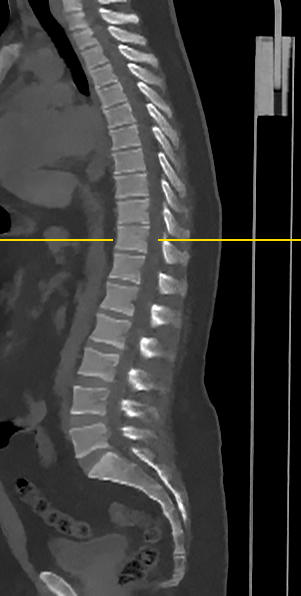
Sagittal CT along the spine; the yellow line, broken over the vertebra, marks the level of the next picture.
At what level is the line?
Level: T11.
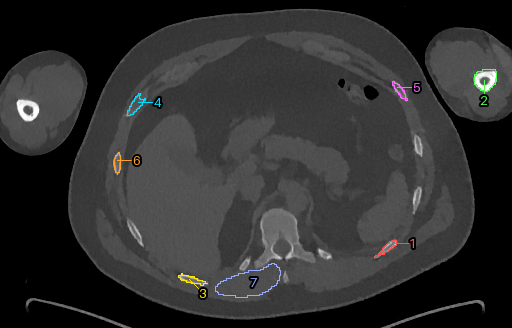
Axial CT, bone window.
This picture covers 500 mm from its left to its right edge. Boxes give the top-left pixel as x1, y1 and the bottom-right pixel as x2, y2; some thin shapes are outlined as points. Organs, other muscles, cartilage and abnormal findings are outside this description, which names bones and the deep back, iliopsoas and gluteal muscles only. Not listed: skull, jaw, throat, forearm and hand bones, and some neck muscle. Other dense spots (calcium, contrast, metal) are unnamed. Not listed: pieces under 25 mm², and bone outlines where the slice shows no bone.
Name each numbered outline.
1: left 10th rib
2: left humerus
3: right 10th rib
4: right 7th rib
5: left 7th rib
6: right 8th rib
7: right deep back muscles
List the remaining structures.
T11 vertebra: x1=253 y1=208 x2=315 y2=268
Left 8th rib: x1=414 y1=135 x2=422 y2=155
Left 9th rib: x1=412 y1=187 x2=420 y2=214
Left 11th rib: x1=317 y1=249 x2=332 y2=259
Right 9th rib: x1=127 y1=218 x2=143 y2=246
Right 11th rib: x1=239 y1=258 x2=250 y2=270
Right humerus: x1=15 y1=97 x2=39 y2=121
Left deep back muscles: x1=291 y1=261 x2=362 y2=288